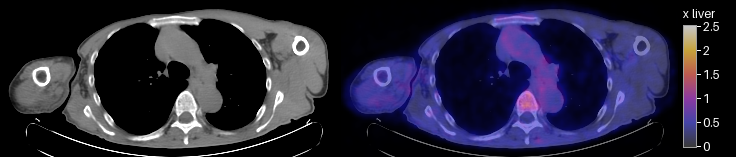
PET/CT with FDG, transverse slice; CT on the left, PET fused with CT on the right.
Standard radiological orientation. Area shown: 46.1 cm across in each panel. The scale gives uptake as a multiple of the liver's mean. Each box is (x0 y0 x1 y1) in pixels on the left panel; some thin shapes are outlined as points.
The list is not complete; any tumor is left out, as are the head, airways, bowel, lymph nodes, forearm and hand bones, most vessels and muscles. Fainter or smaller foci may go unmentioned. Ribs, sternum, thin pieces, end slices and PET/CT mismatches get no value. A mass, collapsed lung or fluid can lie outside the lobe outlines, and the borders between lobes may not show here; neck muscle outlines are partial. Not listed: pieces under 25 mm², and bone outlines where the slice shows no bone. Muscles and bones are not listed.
Thoracic level.
On this slice:
Left lower lobe: (206 83 264 129); mean uptake 0.2 times the liver's
Right lower lobe: (105 79 186 133); mean uptake 0.2 times the liver's
Left upper lobe: (183 20 265 89); mean uptake 0.2 times the liver's
Right upper lobe: (94 25 178 106); mean uptake 0.2 times the liver's
Aorta: (168 32 202 65) and (196 85 222 112); mean uptake 0.6 times the liver's
Pulmonary artery: (206 74 211 79)